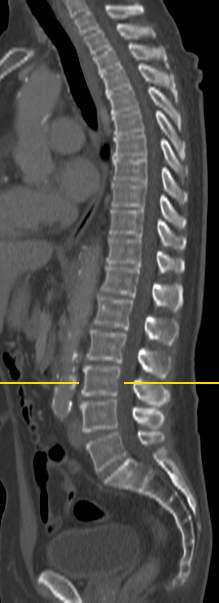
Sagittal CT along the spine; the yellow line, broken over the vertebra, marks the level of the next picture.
The slice is at L3.
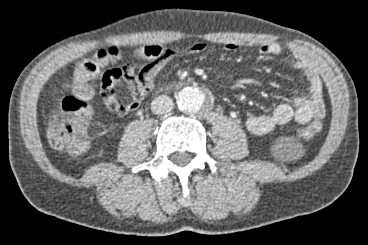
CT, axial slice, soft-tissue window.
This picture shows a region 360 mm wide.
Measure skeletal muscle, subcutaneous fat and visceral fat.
Visceral fat: 143 cm²
Skeletal muscle: 165 cm², mean density 37 HU
Subcutaneous fat: 142 cm²